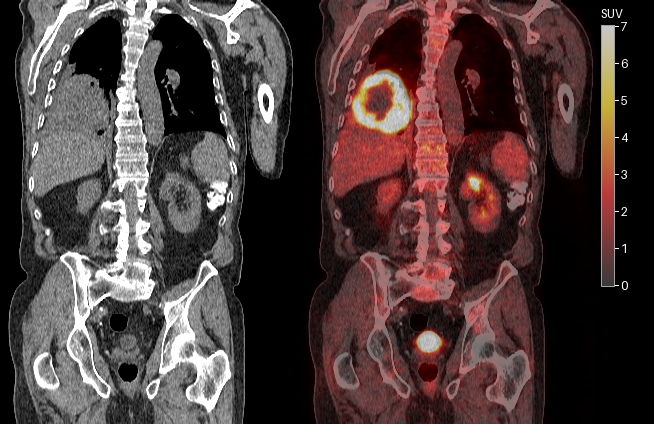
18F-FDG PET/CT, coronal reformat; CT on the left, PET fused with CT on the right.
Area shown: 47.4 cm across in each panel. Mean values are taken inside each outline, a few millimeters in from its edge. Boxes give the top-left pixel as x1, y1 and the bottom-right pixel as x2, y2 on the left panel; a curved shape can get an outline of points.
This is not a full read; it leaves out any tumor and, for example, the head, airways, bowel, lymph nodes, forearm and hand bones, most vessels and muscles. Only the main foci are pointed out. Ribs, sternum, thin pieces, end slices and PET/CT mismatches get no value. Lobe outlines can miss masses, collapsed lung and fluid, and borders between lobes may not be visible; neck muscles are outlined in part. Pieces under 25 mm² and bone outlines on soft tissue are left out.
The plane lies in the back part of the trunk.
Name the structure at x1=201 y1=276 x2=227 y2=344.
Left gluteus medius, SUVmean 0.8.
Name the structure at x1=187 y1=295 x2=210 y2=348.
Left gluteus minimus, SUVmean 0.8.
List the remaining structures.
Right gluteus minimus: x1=69 y1=313 x2=72 y2=318
Right gluteus medius: x1=31 y1=263 x2=70 y2=350; SUVmean 0.7
Liver: x1=33 y1=131 x2=103 y2=196; SUVmean 1.9
Spleen: x1=191 y1=133 x2=228 y2=181; SUVmean 2.0, similar to the liver
Left ilium and acetabulum: outline 202,261 209,261 215,268 216,273 201,285 187,306 186,320 194,334 194,339 192,342 182,344 178,349 181,358 180,363 167,370 164,374 160,374 161,347 165,326 167,325 164,314 165,302 176,300 194,286; SUVmean 0.9
Left scapula: outline 236,0 250,0 253,4 257,4 258,7 244,8 236,15 235,20 229,25 231,31 238,34 238,38 236,42 228,44 225,24 214,16 208,16 201,11 222,15 233,7 and x1=190 y1=6 x2=199 y2=10; SUVmean 1.0
Right kidney: x1=76 y1=178 x2=100 y2=211; SUVmean 2.3, above the liver
Left humerus: x1=258 y1=83 x2=272 y2=123; SUVmean 0.5
Vertebrae (parts of 17 levels): x1=126 y1=0 x2=138 y2=5 and x1=146 y1=0 x2=156 y2=5 and x1=161 y1=0 x2=168 y2=1 and x1=114 y1=0 x2=134 y2=14 and outline 147,6 155,6 150,11 148,17 150,19 150,22 137,22 136,20 132,20 141,19 144,16 and x1=125 y1=19 x2=148 y2=37 and x1=125 y1=36 x2=146 y2=52 and x1=125 y1=49 x2=141 y2=65 and x1=121 y1=64 x2=136 y2=78 and x1=117 y1=77 x2=134 y2=91 and x1=116 y1=92 x2=136 y2=108 and x1=116 y1=107 x2=140 y2=121 and x1=115 y1=122 x2=144 y2=138 and x1=116 y1=139 x2=147 y2=155 and x1=115 y1=158 x2=148 y2=175 and x1=117 y1=178 x2=147 y2=196 and x1=102 y1=199 x2=124 y2=213 and x1=139 y1=199 x2=144 y2=211 and x1=114 y1=218 x2=127 y2=243 and x1=135 y1=218 x2=149 y2=234 and x1=99 y1=223 x2=105 y2=234 and x1=116 y1=235 x2=127 y2=258 and x1=139 y1=236 x2=150 y2=252 and outline 117,253 121,259 124,259 119,261 120,263 122,263 122,265 117,269 113,269 112,271 106,271 104,269 106,267 106,263 107,265 111,265 118,260 and x1=120 y1=263 x2=152 y2=286; SUVmean 2.3
Urinary bladder: x1=123 y1=336 x2=134 y2=348; peak above SUV 7, the top of the scale
Sacrum: x1=88 y1=270 x2=150 y2=307; SUVmean 1.4
Right upper lobe: x1=67 y1=17 x2=120 y2=63; SUVmean 0.5, well below the liver
Right scapula: outline 65,0 87,0 87,7 79,8 66,15 47,52 39,62 34,91 29,93 27,83 32,56 42,40 46,28 55,22 59,9; SUVmean 1.0
Left iliacus: x1=169 y1=278 x2=196 y2=299; SUVmean 0.6
Left ribs: x1=159 y1=8 x2=170 y2=12 and x1=184 y1=17 x2=196 y2=25 and x1=150 y1=21 x2=153 y2=27 and x1=203 y1=39 x2=210 y2=48 and x1=212 y1=60 x2=217 y2=70 and x1=212 y1=77 x2=218 y2=89 and x1=215 y1=94 x2=222 y2=104 and x1=220 y1=113 x2=225 y2=125 and x1=226 y1=135 x2=233 y2=149 and x1=231 y1=161 x2=235 y2=172 and x1=226 y1=191 x2=232 y2=202 and x1=219 y1=216 x2=225 y2=224
Left kidney: x1=159 y1=173 x2=200 y2=232; SUVmean 2.5, above the liver
Left ischium: x1=146 y1=379 x2=159 y2=399; SUVmean 0.6
Left upper lobe: x1=153 y1=15 x2=213 y2=95; SUVmean 0.4, well below the liver
Pulmonary artery: x1=168 y1=71 x2=178 y2=85
Right gluteus maximus: x1=24 y1=319 x2=33 y2=335
Right femur: x1=33 y1=353 x2=58 y2=389; SUVmean 0.3
Aorta: x1=137 y1=41 x2=163 y2=143; SUVmean 1.1, below the liver
Left lower lobe: x1=154 y1=58 x2=225 y2=136; SUVmean 0.4, well below the liver
Left femur: x1=175 y1=338 x2=230 y2=412; SUVmean 0.4
Right lower lobe: outline 116,56 119,56 119,70 117,71 114,97 111,88 109,89 96,67 78,67 75,70 75,64 78,60 84,60 85,58 105,58 108,60; SUVmean 1.0, below the liver
Left psoas: x1=150 y1=203 x2=162 y2=250
Right ilium, acetabulum and ischium: outline 67,251 75,251 83,255 80,260 85,268 89,268 86,287 89,312 83,324 91,343 93,367 109,386 107,397 102,397 91,384 83,382 78,362 71,357 67,350 66,343 76,322 74,318 74,291 71,272 68,266 60,260 60,255; SUVmean 0.8
Right ribs: outline 108,2 112,2 114,8 106,8 105,10 101,10 97,14 90,16 90,13 94,9 99,8 100,6 107,4 and x1=123 y1=19 x2=127 y2=25 and x1=74 y1=28 x2=82 y2=37 and x1=61 y1=45 x2=68 y2=55 and x1=53 y1=62 x2=60 y2=74 and x1=47 y1=79 x2=54 y2=91 and x1=45 y1=96 x2=51 y2=106 and x1=38 y1=114 x2=42 y2=128 and x1=32 y1=143 x2=37 y2=157 and x1=29 y1=176 x2=32 y2=190 and x1=34 y1=210 x2=39 y2=219 and x1=46 y1=229 x2=48 y2=234
On PET there is increased uptake at x1=168 y1=176 x2=180 y2=190 and x1=182 y1=212 x2=183 y2=215, in or next to the left kidney (highest among them: peak above SUV 7, the top of the scale).
Increased uptake in the chest, right of the midline, next to the right lower lobe covers x1=50 y1=69 x2=113 y2=132 (peak above SUV 7, the top of the scale).